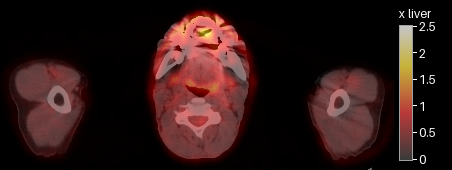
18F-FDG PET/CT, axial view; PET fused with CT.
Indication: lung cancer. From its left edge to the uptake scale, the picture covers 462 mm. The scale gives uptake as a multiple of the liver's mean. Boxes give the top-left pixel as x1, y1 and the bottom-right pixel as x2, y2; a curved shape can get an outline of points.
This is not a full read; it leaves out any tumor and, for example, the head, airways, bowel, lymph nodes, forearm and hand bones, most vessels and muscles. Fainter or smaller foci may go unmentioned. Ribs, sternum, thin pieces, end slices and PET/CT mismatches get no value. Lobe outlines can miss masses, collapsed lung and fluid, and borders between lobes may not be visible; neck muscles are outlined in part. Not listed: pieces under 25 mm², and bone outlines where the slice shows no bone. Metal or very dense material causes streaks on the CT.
Level of the middle cervical spine.
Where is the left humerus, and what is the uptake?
At x1=328 y1=89 x2=349 y2=115; mean uptake 0.3 times the liver's.
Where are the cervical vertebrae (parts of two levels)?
At x1=193 y1=99 x2=203 y2=101 and x1=175 y1=104 x2=220 y2=137.
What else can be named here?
Right humerus: x1=48 y1=86 x2=70 y2=112; mean uptake 0.2 times the liver's
There is a focus of increased uptake at the level of the middle of the neck, over 4 cm in front of the spine, near the midline (peak uptake 1.9 times the liver's mean), at x1=199 y1=29 x2=211 y2=37.